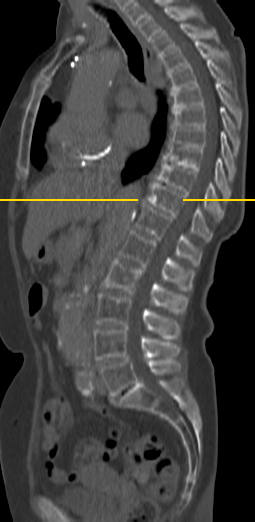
Sagittal CT along the spine; the yellow line, broken over the vertebra, marks the level of the next picture.
Level: T11.
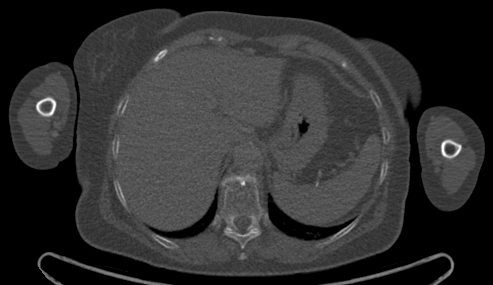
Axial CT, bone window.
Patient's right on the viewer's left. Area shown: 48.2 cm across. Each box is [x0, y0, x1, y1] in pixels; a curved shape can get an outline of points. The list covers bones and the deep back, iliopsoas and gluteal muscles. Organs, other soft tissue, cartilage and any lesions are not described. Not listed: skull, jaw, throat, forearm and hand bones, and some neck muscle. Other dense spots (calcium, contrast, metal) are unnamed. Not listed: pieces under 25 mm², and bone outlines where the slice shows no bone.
[{"structure": "part of T10", "location": "[224, 230, 259, 247]"}, {"structure": "T11", "location": "[221, 176, 262, 230]"}, {"structure": "left rib 7", "location": "[370, 89, 380, 105]"}, {"structure": "left rib 8", "location": "[383, 128, 389, 141]"}, {"structure": "left rib 9", "location": "[381, 160, 388, 181]"}, {"structure": "left rib 10", "location": "[316, 217, 359, 247]"}, {"structure": "right rib 6", "location": "[153, 49, 166, 61]"}, {"structure": "right rib 7", "location": "[118, 96, 128, 113]"}, {"structure": "right rib 8", "location": "[112, 136, 118, 156]"}, {"structure": "right rib 9", "location": "[113, 180, 126, 207]"}, {"structure": "right rib 10", "location": "[152, 234, 177, 247]"}, {"structure": "right rib 11", "location": "[213, 215, 219, 228]"}, {"structure": "left humerus", "location": "[440, 139, 461, 159]"}, {"structure": "right humerus", "location": "[35, 96, 56, 117]"}, {"structure": "left paraspinal muscles", "location": "[249, 239, 303, 259]"}, {"structure": "right paraspinal muscles", "location": "[186, 237, 237, 259]"}]